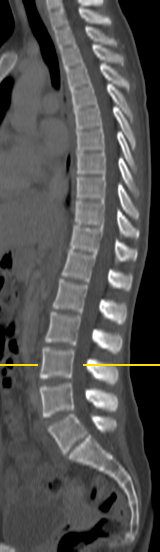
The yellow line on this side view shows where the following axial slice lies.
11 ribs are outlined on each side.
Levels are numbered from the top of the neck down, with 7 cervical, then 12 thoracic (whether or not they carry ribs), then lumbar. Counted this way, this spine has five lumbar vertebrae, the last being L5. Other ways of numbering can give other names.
The line crosses the L3 vertebral body.
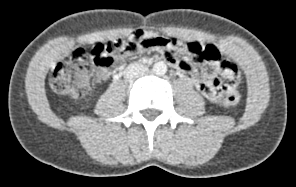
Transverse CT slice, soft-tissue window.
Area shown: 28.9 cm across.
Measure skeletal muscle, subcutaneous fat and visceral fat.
Skeletal muscle: 124 cm², mean density 53 HU
Visceral fat: 24 cm²
Subcutaneous fat: 111 cm², mean density -94 HU